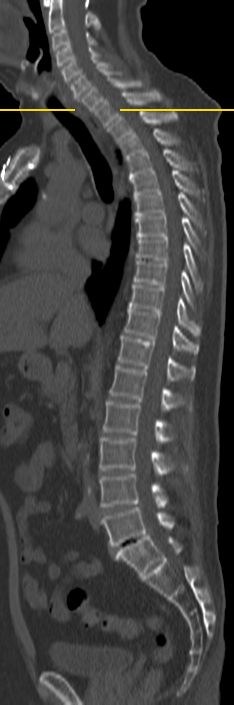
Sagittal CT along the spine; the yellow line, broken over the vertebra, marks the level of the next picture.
The line crosses the T1 vertebral body.
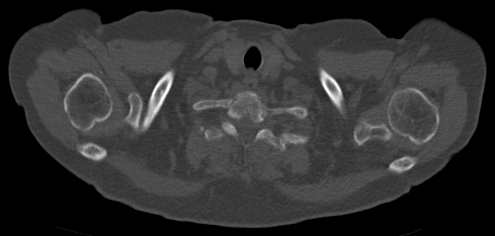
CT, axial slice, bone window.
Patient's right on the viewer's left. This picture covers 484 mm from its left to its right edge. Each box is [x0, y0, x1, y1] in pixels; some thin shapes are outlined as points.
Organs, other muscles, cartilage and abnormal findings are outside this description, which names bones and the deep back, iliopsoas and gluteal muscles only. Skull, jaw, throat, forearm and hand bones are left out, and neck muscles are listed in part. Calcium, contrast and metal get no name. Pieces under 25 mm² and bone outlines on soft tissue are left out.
On this slice:
Part of C7: [236, 91, 256, 99]
T1 vertebra: [228, 100, 262, 122] and [222, 121, 236, 134]
Part of T2: [256, 129, 284, 150] and [205, 126, 222, 139] and [226, 123, 236, 133]
Left 1st rib: [287, 106, 307, 117]
Left 2nd rib: [280, 134, 307, 144]
Right 1st rib: [192, 100, 230, 110]
Right 2nd rib: [201, 128, 210, 135]
Left clavicle: [319, 68, 343, 112]
Right clavicle: outline 171,69 173,79 157,113 144,131 134,134 140,127 155,86
Left humerus: [388, 87, 439, 144]
Right humerus: [64, 73, 113, 130]
Left scapula: [354, 119, 395, 144] and [389, 156, 416, 173]
Right scapula: [110, 96, 142, 133] and [78, 142, 105, 161]
Left deep back muscles: [249, 143, 279, 174]
Right deep back muscles: [209, 138, 238, 168]